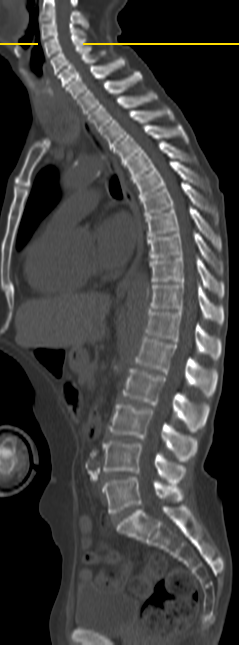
Sagittal CT along the spine; the yellow line, broken over the vertebra, marks the level of the next picture.
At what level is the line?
The slice is at C4.
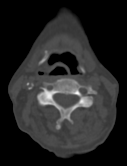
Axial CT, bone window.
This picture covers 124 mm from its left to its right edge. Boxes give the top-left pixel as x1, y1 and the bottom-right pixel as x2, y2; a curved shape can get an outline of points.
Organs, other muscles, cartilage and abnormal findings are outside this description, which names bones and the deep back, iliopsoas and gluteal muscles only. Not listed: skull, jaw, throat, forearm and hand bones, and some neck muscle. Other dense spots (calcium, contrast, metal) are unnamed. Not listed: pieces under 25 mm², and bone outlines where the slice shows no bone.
Anatomy:
C4 vertebra: outline 64,78 91,87 95,94 87,94 87,89 81,86 78,91 82,96 91,96 91,105 73,109 69,113 72,123 64,118 60,128 56,128 61,113 51,103 41,105 38,95 44,91 41,88 44,83